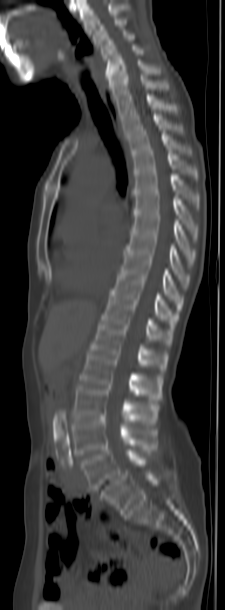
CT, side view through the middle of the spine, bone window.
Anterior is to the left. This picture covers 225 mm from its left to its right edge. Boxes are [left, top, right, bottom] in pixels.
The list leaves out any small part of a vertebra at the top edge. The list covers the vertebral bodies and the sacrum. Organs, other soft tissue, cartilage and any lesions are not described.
Vertebral bodies, top to bottom:
C2: [76, 0, 100, 34] (cut by the top edge)
C3: [94, 29, 107, 41]
C4: [101, 43, 115, 55]
C5: [108, 55, 121, 69]
C6: [108, 70, 126, 84]
C7: [111, 85, 128, 95]
T1: [117, 100, 134, 114]
T2: [122, 115, 140, 134]
T3: [129, 134, 149, 149]
T4: [132, 150, 155, 169]
T5: [135, 170, 156, 189]
T6: [135, 190, 158, 214]
T7: [132, 215, 158, 234]
T8: [127, 235, 156, 254]
T9: [121, 255, 150, 279]
T10: [111, 280, 143, 304]
T11: [100, 305, 134, 329]
T12: [90, 330, 124, 354]
L1: [81, 355, 116, 384]
L2: [73, 385, 108, 419]
L3: [72, 420, 107, 454]
L4: [82, 455, 119, 489]
L5: [101, 480, 143, 509]
Sacrum and coccyx: [120, 495, 197, 599]